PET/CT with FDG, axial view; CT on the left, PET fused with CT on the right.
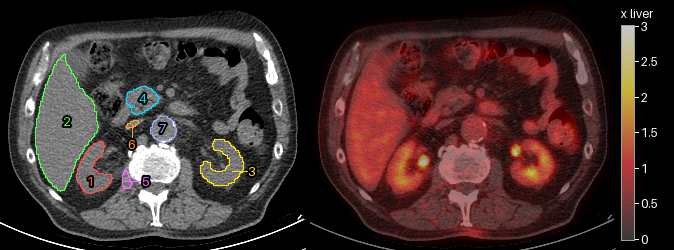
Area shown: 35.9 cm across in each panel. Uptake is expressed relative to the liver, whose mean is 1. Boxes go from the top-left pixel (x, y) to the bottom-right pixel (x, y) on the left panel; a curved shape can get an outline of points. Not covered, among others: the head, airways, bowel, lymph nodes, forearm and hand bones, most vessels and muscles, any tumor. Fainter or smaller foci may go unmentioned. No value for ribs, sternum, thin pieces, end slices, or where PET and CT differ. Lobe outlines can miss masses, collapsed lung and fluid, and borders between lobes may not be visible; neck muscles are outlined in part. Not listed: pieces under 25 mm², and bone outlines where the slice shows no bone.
Abdomen.
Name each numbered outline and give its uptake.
1: right kidney, mean uptake 1.4 times the liver's
2: liver, mean uptake on this slice 1.0 times the whole liver's mean
3: left kidney, mean uptake 1.4 times the liver's
4: pancreas, mean uptake 0.6 times the liver's
5: right psoas
6: inferior vena cava
7: aorta, mean uptake 0.8 times the liver's
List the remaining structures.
Gallbladder: (66, 48) to (87, 78); mean uptake 0.6 times the liver's
Left deep back muscles: (162, 199) to (225, 228); mean uptake 0.4 times the liver's
Right deep back muscles: (87, 200) to (149, 227); mean uptake 0.4 times the liver's
Left psoas: (180, 161) to (189, 188)
Vertebra: (129, 145) to (178, 183) and (141, 192) to (166, 225); mean uptake 0.5 times the liver's
Right ribs: (25, 99) to (33, 115) and (27, 149) to (34, 163) and (50, 190) to (61, 200)
Left ribs: (274, 102) to (281, 114) and (275, 144) to (282, 158) and (250, 183) to (258, 193)
On PET there is increased uptake at (203, 147) to (209, 155) and (217, 169) to (224, 175), in or next to the left kidney (highest among them: peak above 3 times the liver's mean, the top of the scale). On PET there is increased uptake at (109, 156) to (117, 166), in or next to the right kidney (peak above 3 times the liver's mean, the top of the scale).